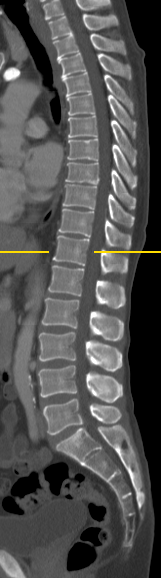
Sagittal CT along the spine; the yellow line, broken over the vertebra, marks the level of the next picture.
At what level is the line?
The line crosses the T12 vertebral body.
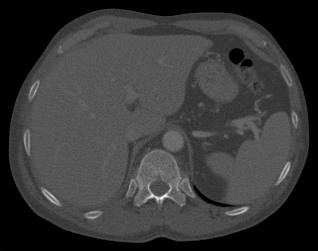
Axial CT, bone window.
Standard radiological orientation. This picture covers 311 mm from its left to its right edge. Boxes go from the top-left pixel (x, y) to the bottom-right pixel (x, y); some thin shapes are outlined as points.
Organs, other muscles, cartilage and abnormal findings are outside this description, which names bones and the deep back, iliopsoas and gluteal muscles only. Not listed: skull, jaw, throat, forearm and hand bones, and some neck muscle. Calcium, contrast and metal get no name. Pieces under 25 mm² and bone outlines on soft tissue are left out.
On this slice:
T12 vertebra: (134, 150) to (185, 206)
Left 8th rib: (280, 64) to (292, 84)
Left 9th rib: (293, 112) to (296, 126)
Left 10th rib: (277, 161) to (290, 183)
Left 11th rib: (226, 207) to (249, 214)
Left 12th rib: (181, 179) to (195, 197)
Right 8th rib: (29, 79) to (39, 98)
Right 9th rib: (23, 128) to (28, 154)
Right 10th rib: (42, 187) to (59, 204)
Right 11th rib: (85, 212) to (101, 218)
Right 12th rib: (126, 180) to (137, 196)
Left deep back muscles: (165, 205) to (224, 231)
Right deep back muscles: (99, 205) to (155, 231)